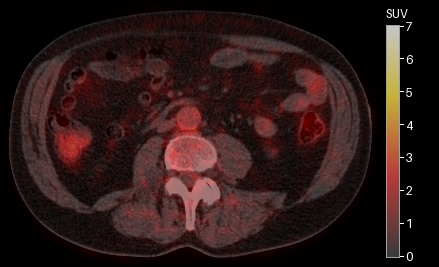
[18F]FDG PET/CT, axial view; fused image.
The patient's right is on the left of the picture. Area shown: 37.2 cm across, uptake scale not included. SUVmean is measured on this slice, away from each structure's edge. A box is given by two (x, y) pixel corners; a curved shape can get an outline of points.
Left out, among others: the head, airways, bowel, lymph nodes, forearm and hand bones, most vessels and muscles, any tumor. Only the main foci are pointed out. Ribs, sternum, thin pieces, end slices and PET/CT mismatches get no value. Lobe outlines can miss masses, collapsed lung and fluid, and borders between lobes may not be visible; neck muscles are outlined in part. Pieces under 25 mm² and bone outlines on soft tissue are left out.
Abdominal level.
Structures:
Aorta: (175, 106)-(201, 129); mean SUV 1.7
IVC: (157, 120)-(173, 131)
Left paraspinal muscles: (200, 194)-(262, 243); mean SUV 0.7
Right paraspinal muscles: (115, 195)-(182, 240); mean SUV 0.7
Left psoas muscle: (215, 135)-(248, 179); mean SUV 0.6
Right psoas muscle: (134, 138)-(161, 179); mean SUV 0.7
Vertebrae (parts of two levels): (165, 135)-(216, 171) and (203, 178)-(219, 202) and (169, 180)-(211, 229); mean SUV 1.6